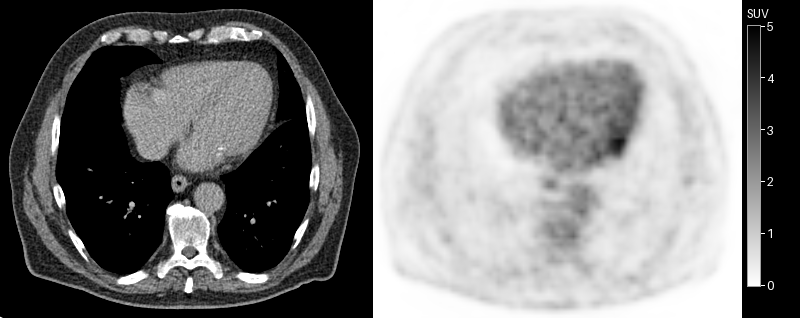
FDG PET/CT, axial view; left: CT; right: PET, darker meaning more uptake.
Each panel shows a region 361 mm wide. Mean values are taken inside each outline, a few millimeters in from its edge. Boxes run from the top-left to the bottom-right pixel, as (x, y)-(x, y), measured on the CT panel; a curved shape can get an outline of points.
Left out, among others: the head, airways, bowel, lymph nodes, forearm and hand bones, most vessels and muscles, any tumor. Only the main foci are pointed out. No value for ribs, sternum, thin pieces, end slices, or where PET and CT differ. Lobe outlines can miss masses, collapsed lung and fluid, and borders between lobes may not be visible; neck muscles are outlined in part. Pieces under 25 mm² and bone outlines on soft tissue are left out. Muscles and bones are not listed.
The slice passes through the chest.
Structures:
- Left lower lobe: (218, 118)-(309, 272); SUVmean 0.6
- Right lower lobe: (56, 118)-(172, 274); SUVmean 0.6
- Right middle lobe: (61, 47)-(159, 127); SUVmean 0.4
- Left upper lobe: (277, 54)-(305, 124); SUVmean 0.5
- Myocardium: outline (241, 62) (255, 62) (268, 71) (274, 82) (274, 101) (262, 138) (254, 149) (240, 160) (223, 161) (221, 156) (228, 155) (249, 138) (260, 117) (267, 95) (263, 74) (249, 69) (236, 75) (223, 91) (219, 103) (199, 122) (192, 134) (187, 121) (216, 81); SUVmean 2.5
- Left atrium: (178, 138)-(219, 169); SUVmean 2.3
- Right atrium: (124, 91)-(183, 158); SUVmean 2.2
- Left ventricle: (193, 70)-(266, 157); SUVmean 2.6
- Right ventricle: (152, 59)-(240, 121); SUVmean 2.1
- Aorta: (193, 182)-(225, 214); SUVmean 2.2
- Inferior vena cava: (136, 144)-(165, 160)